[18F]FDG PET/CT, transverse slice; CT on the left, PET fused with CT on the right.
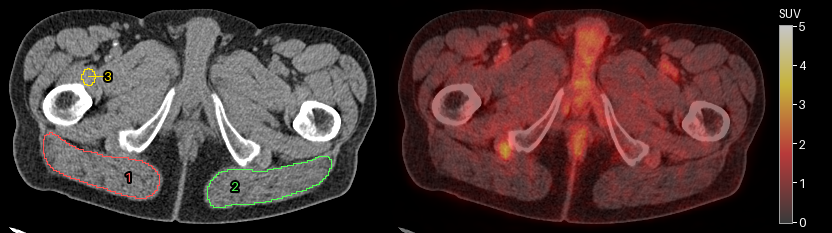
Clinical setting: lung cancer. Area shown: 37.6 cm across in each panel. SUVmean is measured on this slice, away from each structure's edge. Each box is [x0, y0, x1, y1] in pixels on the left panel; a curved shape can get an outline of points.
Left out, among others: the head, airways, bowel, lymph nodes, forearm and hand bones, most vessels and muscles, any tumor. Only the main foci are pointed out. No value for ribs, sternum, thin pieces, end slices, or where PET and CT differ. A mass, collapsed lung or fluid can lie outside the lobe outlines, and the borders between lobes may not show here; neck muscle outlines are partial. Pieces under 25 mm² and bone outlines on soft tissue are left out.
Pelvic level.
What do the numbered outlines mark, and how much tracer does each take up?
1: right gluteus maximus, SUVmean 0.6
2: left gluteus maximus, SUVmean 0.6
3: right iliopsoas
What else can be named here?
Left inferior pubic (ischiopubic) ramus and ischium: outline 212,94 217,95 222,103 226,119 234,130 243,139 259,146 259,153 245,165 235,161 224,141; SUVmean 1.1
Right inferior pubic (ischiopubic) ramus and ischium: outline 172,88 171,104 148,145 140,151 121,147 119,132 135,131 145,125 160,110; SUVmean 0.9
Left femur: [293, 100, 340, 142]; SUVmean 0.8
Right femur: [43, 83, 91, 126]; SUVmean 0.7